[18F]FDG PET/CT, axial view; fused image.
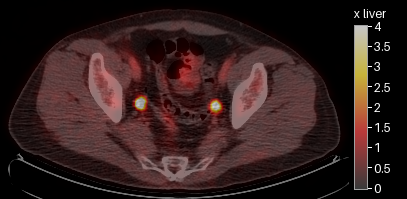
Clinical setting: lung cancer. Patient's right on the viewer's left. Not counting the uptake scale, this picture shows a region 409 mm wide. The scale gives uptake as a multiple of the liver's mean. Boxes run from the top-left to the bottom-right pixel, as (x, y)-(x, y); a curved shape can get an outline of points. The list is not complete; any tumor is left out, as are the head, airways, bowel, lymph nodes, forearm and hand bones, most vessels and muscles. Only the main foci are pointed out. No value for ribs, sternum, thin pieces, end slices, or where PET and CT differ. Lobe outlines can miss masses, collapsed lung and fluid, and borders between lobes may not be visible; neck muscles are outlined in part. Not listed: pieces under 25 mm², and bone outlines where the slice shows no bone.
Pelvis.
| Structure | Location | Uptake |
|---|---|---|
| left external iliac artery | (223, 59)-(231, 69) | - |
| right external iliac artery | (128, 57)-(135, 65) | - |
| left external iliac vein | (218, 68)-(225, 83) | - |
| right external iliac vein | (132, 65)-(140, 79) | - |
| left gluteus maximus | (208, 132)-(300, 175) | mean uptake 0.3 times the liver's |
| right gluteus maximus | outline (45, 116) (75, 123) (104, 135) (136, 160) (141, 173) (134, 175) (113, 163) (65, 145) (49, 129) | mean uptake 0.3 times the liver's |
| left gluteus medius | (242, 74)-(312, 137) | mean uptake 0.3 times the liver's |
| right gluteus medius | (39, 62)-(81, 121) | mean uptake 0.4 times the liver's |
| left gluteus minimus | (254, 70)-(288, 117) | mean uptake 0.3 times the liver's |
| right gluteus minimus | (67, 58)-(101, 114) | mean uptake 0.4 times the liver's |
| left iliopsoas | (226, 48)-(279, 88) | mean uptake 0.3 times the liver's |
| right iliopsoas | (82, 42)-(129, 84) | mean uptake 0.4 times the liver's |
| left ilium | (232, 63)-(267, 127) | mean uptake 0.6 times the liver's |
| right ilium | (88, 53)-(121, 121) | mean uptake 0.7 times the liver's |
| sacrum | (138, 156)-(212, 180) | mean uptake 0.3 times the liver's |
There is increased uptake outside the named organs at (135, 96)-(146, 110) (peak over 4 x liver, where the scale ends). Uptake is also increased at (210, 100)-(221, 112) (peak over 4 x liver, where the scale ends).